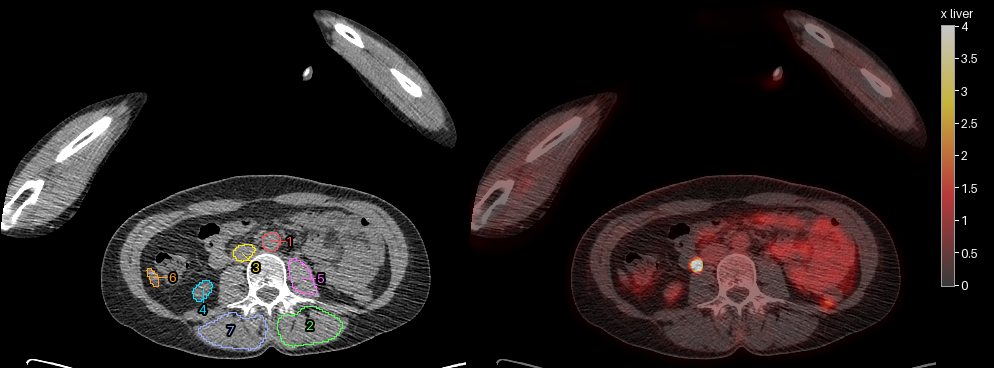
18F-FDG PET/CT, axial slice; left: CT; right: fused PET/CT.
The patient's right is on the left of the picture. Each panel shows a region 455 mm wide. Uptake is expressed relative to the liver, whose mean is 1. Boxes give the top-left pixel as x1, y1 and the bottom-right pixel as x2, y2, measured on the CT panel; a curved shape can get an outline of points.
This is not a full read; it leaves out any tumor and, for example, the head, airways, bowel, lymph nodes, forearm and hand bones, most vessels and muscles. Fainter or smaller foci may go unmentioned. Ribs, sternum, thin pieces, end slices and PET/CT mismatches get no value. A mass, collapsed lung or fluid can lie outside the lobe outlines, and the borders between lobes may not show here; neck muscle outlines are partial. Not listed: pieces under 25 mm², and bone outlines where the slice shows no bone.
Abdomen.
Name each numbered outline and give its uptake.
1: aorta, mean uptake 0.8 times the liver's
2: left deep back muscles, mean uptake 0.2 times the liver's
3: inferior vena cava, mean uptake 0.7 times the liver's
4: right kidney
5: left psoas, mean uptake 0.2 times the liver's
6: liver
7: right deep back muscles, mean uptake 0.2 times the liver's
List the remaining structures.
Right psoas: x1=218 y1=265 x2=243 y2=301; mean uptake 0.2 times the liver's
Vertebra: outline 261,254 279,258 285,269 288,290 313,302 297,302 293,305 293,313 280,301 269,307 280,291 276,287 261,287 254,293 267,305 252,305 247,314 240,307 229,307 248,296 248,265; mean uptake 0.6 times the liver's
There is also increased uptake at x1=220 y1=258 x2=232 y2=271 (peak above 4 times the liver's mean, the top of the scale).